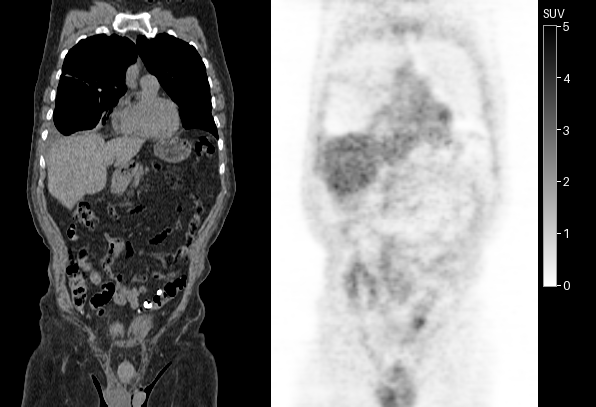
18F-FDG PET/CT, coronal slice; CT on the left, PET in inverted gray scale on the right.
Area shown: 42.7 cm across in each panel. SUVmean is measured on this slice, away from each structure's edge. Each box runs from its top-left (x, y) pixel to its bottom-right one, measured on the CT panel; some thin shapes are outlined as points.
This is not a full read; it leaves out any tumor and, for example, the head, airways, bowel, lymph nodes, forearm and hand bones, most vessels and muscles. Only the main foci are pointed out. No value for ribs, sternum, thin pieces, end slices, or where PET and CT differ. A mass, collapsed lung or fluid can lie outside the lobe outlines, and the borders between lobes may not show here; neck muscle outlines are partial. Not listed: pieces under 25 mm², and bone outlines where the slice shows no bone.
The plane lies in the front part of the trunk.
On this slice:
Liver: (46, 131) to (144, 209); SUVmean 2.2
Left lower lobe: (183, 96) to (217, 138); SUVmean 0.2, well below the liver
Right lower lobe: (53, 71) to (115, 134); SUVmean 0.4, well below the liver
Right middle lobe: (103, 96) to (118, 100)
Left upper lobe: (137, 34) to (209, 125); SUVmean 0.4, well below the liver
Right upper lobe: (62, 34) to (135, 97); SUVmean 0.5, well below the liver
Pancreas: (131, 165) to (143, 187)
Stomach: (153, 139) to (191, 162) and (117, 163) to (137, 185); SUVmean 0.9, below the liver
Myocardium: (143, 96) to (179, 138); SUVmean 1.9, similar to the liver
Right atrium: (111, 94) to (129, 134); SUVmean 1.4, below the liver
Left ventricle: (150, 101) to (174, 132); SUVmean 1.8, below the liver
Right ventricle: (128, 86) to (157, 136); SUVmean 1.7, below the liver
Aorta: (125, 64) to (138, 89); SUVmean 1.8, below the liver
Pulmonary artery: (140, 73) to (158, 89); SUVmean 1.4, below the liver
Sternum: (114, 13) to (151, 37)
Right ribs: (96, 26) to (105, 33) and (75, 36) to (85, 42) and (61, 51) to (66, 57) and (56, 69) to (60, 78) and (51, 90) to (53, 100) and (47, 111) to (52, 119) and (42, 131) to (46, 140) and (40, 156) to (43, 166)
Left ribs: (168, 30) to (176, 37) and (189, 39) to (196, 48) and (203, 58) to (207, 67) and (208, 77) to (212, 87) and (211, 98) to (214, 108) and (213, 116) to (219, 127) and (218, 139) to (221, 149) and (220, 163) to (223, 172)